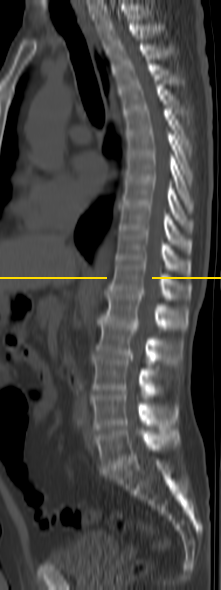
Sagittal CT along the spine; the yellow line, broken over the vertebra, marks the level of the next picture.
The slice is at T12.
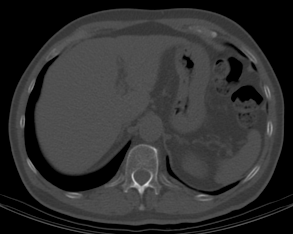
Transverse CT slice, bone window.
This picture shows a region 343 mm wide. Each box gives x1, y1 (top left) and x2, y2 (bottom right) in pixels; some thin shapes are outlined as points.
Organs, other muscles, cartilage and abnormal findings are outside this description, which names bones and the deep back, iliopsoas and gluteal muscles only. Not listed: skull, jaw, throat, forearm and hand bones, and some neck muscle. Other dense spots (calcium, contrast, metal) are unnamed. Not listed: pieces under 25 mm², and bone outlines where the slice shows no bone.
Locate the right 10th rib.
At x1=27 y1=158 x2=35 y2=173.
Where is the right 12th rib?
At x1=105 y1=173 x2=122 y2=186.
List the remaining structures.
Left 7th rib: x1=243 y1=49 x2=256 y2=63
Right 11th rib: x1=65 y1=192 x2=81 y2=197
Left 10th rib: x1=244 y1=166 x2=259 y2=181
Left 8th rib: x1=264 y1=85 x2=270 y2=98
Left 12th rib: x1=160 y1=174 x2=173 y2=187
T12 vertebra: x1=122 y1=144 x2=160 y2=194
Left 9th rib: x1=267 y1=121 x2=272 y2=135
Right 7th rib: x1=47 y1=52 x2=55 y2=59
Left deep back muscles: x1=146 y1=190 x2=199 y2=212
Right 8th rib: x1=28 y1=80 x2=34 y2=92
Right 9th rib: x1=20 y1=115 x2=24 y2=128
Right deep back muscles: x1=85 y1=189 x2=137 y2=212
Left 11th rib: x1=196 y1=194 x2=212 y2=200